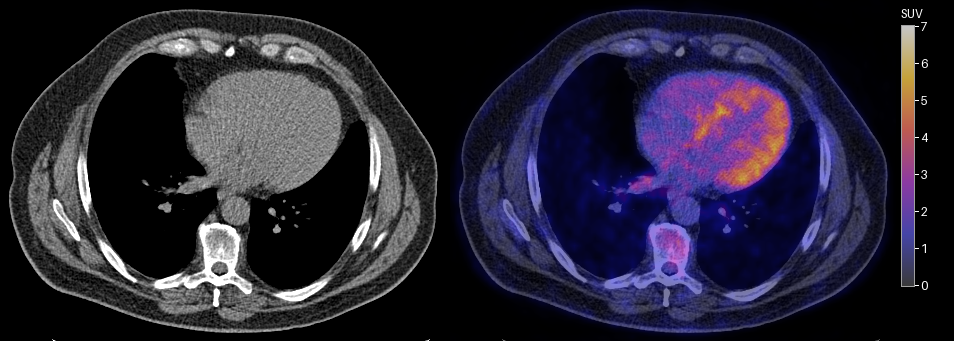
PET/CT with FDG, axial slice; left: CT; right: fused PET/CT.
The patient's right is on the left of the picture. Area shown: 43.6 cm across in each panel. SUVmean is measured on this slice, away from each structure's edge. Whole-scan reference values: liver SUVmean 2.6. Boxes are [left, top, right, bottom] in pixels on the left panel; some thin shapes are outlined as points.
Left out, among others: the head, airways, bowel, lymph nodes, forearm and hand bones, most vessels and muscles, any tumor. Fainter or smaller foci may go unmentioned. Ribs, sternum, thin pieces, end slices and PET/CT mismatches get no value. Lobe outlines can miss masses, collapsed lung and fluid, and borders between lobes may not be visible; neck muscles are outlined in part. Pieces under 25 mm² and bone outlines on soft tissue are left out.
The slice passes through the chest.
Structures:
Left lower lobe: [248, 189, 365, 288]; SUVmean 0.7, well below the liver
Right lower lobe: [89, 152, 216, 277]; SUVmean 0.7, well below the liver
Right middle lobe: [88, 53, 185, 171]; SUVmean 0.4, well below the liver
Left upper lobe: [300, 121, 369, 192]; SUVmean 0.6, well below the liver
Myocardium: outline 314,90 324,90 338,104 342,120 338,148 329,162 301,185 277,188 269,178 285,178 301,172 330,143 334,131 334,113 330,104 322,99 300,103 275,125 253,135 245,146 243,132 289,96; SUVmean 3.8, above the liver
Left atrium: [209, 149, 268, 188]; SUVmean 1.9, below the liver
Right atrium: [185, 103, 239, 162]; SUVmean 1.8, below the liver
Left ventricle: [246, 100, 333, 177]; SUVmean 3.0, above the liver
Right ventricle: [211, 70, 319, 134]; SUVmean 2.5, similar to the liver
Aorta: [222, 196, 250, 225]; SUVmean 1.4, below the liver
Left deep back muscles: [222, 287, 262, 312]; SUVmean 0.8
Right deep back muscles: [166, 286, 210, 305]; SUVmean 0.7
Left scapula: [375, 234, 383, 245]
Right scapula: [53, 200, 78, 239]
Vertebrae (parts of two levels): [185, 224, 252, 292] and [214, 289, 219, 305]; SUVmean 2.2
Right ribs: [79, 160, 90, 215] and outline 102,243 115,253 124,264 127,274 135,278 135,282 123,276 109,262 100,245 and [156, 273, 187, 288]
Left ribs: [370, 136, 379, 191] and [351, 221, 369, 251] and outline 323,280 325,282 304,299 289,300 274,294 295,292